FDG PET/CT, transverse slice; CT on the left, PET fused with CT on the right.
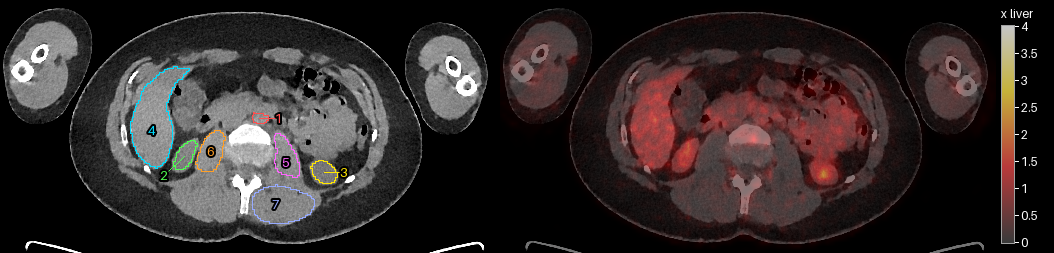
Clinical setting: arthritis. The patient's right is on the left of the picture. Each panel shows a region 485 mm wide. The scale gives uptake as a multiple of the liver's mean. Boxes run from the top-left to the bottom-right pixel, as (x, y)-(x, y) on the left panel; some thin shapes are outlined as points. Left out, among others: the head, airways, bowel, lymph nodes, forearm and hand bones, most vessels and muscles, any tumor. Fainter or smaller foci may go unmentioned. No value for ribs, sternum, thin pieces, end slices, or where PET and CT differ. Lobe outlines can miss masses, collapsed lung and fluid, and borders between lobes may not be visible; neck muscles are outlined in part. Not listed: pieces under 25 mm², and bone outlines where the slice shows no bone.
Abdomen.
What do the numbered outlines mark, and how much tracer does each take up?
1: aorta
2: right kidney, mean uptake 1.4 times the liver's
3: left kidney, mean uptake 1.5 times the liver's
4: liver, here 1.0 times the whole liver's mean
5: left psoas, mean uptake 0.1 times the liver's
6: right psoas, mean uptake 0.1 times the liver's
7: left deep back muscles, mean uptake 0.2 times the liver's
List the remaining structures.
Pancreas: (218, 97)-(238, 107)
Inferior vena cava: (226, 115)-(241, 126)
Right deep back muscles: (175, 182)-(237, 220); mean uptake 0.2 times the liver's
Vertebrae (parts of two levels): (226, 124)-(271, 160) and outline (236, 175) (243, 180) (245, 189) (249, 188) (253, 178) (257, 177) (260, 180) (261, 185) (253, 188) (246, 198) (248, 212) (239, 212) (242, 192) (237, 186) (232, 185); mean uptake 0.7 times the liver's
Right ribs: (121, 125)-(126, 144) and (144, 165)-(150, 172)
Left ribs: (372, 130)-(376, 140) and (346, 175)-(353, 181)
Increased uptake in or close to the left kidney lies at (322, 171)-(325, 177); peak uptake 2.3 times the liver's mean.